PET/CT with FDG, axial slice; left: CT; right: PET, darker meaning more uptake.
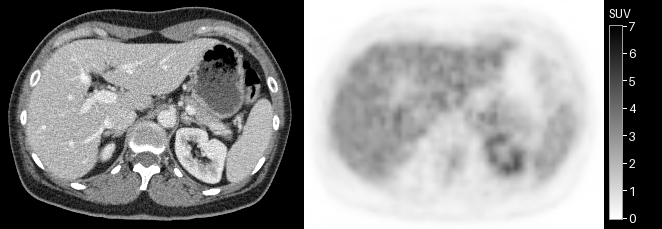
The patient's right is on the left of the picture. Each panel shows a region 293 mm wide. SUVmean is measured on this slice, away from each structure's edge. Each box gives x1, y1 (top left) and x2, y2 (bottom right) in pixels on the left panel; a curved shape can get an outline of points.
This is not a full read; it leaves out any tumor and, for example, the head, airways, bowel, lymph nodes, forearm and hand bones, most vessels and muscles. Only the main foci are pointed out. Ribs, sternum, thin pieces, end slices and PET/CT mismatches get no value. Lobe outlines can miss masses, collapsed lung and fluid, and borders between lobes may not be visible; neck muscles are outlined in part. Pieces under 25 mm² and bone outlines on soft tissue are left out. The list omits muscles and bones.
Abdomen.
Left adrenal gland: x1=182 y1=113 x2=196 y2=123. Right adrenal gland: x1=103 y1=130 x2=122 y2=136. Left kidney x1=174 y1=128 x2=225 y2=183: SUVmean about 3.1. Right kidney: x1=100 y1=142 x2=115 y2=161. Liver, x1=26 y1=37 x2=218 y2=179, SUVmean about 2.7. The pancreas is at outline 191,94 204,100 227,127 229,135 211,129 218,128 218,124 200,123 196,108 185,101 185,97. The spleen is at x1=226 y1=99 x2=272 y2=181, SUVmean about 2.2. The stomach is at x1=193 y1=42 x2=242 y2=118, SUVmean about 0.8. The aorta is at x1=157 y1=110 x2=175 y2=127, SUVmean about 2.0. Inferior vena cava x1=103 y1=108 x2=136 y2=130: SUVmean about 2.2. The portal and splenic vein is at x1=82 y1=90 x2=118 y2=110 and x1=185 y1=105 x2=195 y2=115 and x1=80 y1=74 x2=89 y2=83 and x1=208 y1=125 x2=218 y2=127.
Increased uptake in or close to the left kidney lies at x1=200 y1=155 x2=216 y2=171; peak SUV 4.8 in this picture.